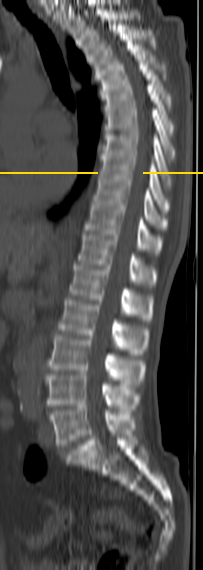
The yellow line on this side view shows where the following axial slice lies.
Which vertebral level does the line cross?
The slice is at T9.
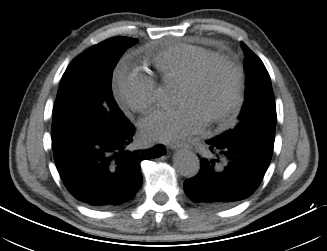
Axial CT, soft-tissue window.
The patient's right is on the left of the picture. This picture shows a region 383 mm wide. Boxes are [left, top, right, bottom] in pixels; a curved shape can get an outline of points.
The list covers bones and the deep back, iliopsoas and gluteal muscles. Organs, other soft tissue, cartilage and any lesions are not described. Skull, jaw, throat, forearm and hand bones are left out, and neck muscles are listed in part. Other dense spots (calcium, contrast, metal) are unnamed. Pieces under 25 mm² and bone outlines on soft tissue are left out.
Part of T8: [156, 213, 161, 221]. T9 vertebra: [132, 164, 186, 218]. Left 5th rib at [260, 55, 274, 79]. Left 6th rib at [276, 100, 282, 122]. Left 7th rib: [274, 136, 280, 154]. Left 8th rib: [263, 165, 273, 187]. Left 9th rib: [218, 202, 248, 216]. Right 5th rib: [54, 61, 66, 82]. Right 6th rib: [44, 100, 51, 120]. Right 7th rib at [44, 133, 50, 150]. Right 8th rib: [49, 164, 59, 186]. Right 9th rib at [78, 207, 111, 217]. Sternum at [147, 24, 185, 38]. Left scapula at [284, 164, 295, 178]. The left deep back muscles are at [163, 214, 207, 230]. Right deep back muscles at [117, 213, 154, 229].